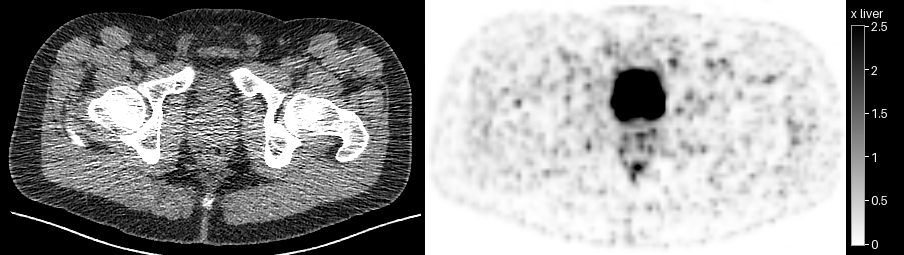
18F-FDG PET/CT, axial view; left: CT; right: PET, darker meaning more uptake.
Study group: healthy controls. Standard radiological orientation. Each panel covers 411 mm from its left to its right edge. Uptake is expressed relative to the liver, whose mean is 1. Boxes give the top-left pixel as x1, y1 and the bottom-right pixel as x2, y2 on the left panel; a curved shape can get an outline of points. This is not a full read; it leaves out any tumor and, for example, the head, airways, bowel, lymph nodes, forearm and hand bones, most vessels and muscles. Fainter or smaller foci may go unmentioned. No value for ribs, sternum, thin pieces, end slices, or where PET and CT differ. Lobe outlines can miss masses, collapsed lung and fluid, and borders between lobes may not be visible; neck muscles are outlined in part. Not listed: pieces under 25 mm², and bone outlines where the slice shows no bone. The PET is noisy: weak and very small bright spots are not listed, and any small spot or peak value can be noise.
The slice passes through the pelvis.
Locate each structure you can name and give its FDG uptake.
Anatomy and uptake:
Bladder: x1=195 y1=75 x2=231 y2=104; peak above the display maximum of 2.5 x liver
Left femoral artery: x1=297 y1=61 x2=302 y2=67
Right femoral artery: x1=135 y1=51 x2=143 y2=60
Left femoral vein: x1=281 y1=58 x2=293 y2=70
Right femoral vein: x1=141 y1=53 x2=156 y2=66
Left gluteus maximus: x1=226 y1=156 x2=377 y2=224; about 0.2 x liver
Right gluteus maximus: x1=44 y1=139 x2=188 y2=218; about 0.2 x liver
Right gluteus medius: x1=49 y1=90 x2=69 y2=138; about 0.3 x liver
Left iliopsoas muscle: x1=306 y1=65 x2=342 y2=97; about 0.3 x liver
Right iliopsoas muscle: x1=104 y1=53 x2=131 y2=78; about 0.4 x liver
Left acetabulum, superior pubic ramus and ischium: outline 235,67 248,68 282,95 273,120 288,125 300,139 290,163 285,166 271,167 264,161 267,101 259,92 251,97 241,94 226,74; about 0.3 x liver
Right acetabulum, superior pubic ramus and ischium: outline 186,67 199,72 188,89 163,101 159,158 154,164 146,163 135,157 121,140 127,131 142,127 154,112 151,102 138,87 144,82 168,78; about 0.4 x liver
Coccyx or lowest sacrum: x1=204 y1=196 x2=213 y2=206
Left femur: x1=283 y1=93 x2=368 y2=161; about 0.2 x liver
Right femur: x1=86 y1=86 x2=145 y2=136 and x1=72 y1=135 x2=80 y2=143; about 0.2 x liver
Increased uptake in or close to the bladder lies at x1=185 y1=69 x2=240 y2=121; peak above the display maximum of 2.5 x liver. The bladder's uptake reaches beyond its CT outline.
There is increased uptake outside the named organs at x1=208 y1=164 x2=216 y2=170 (peak above the display maximum of 2.5 x liver).